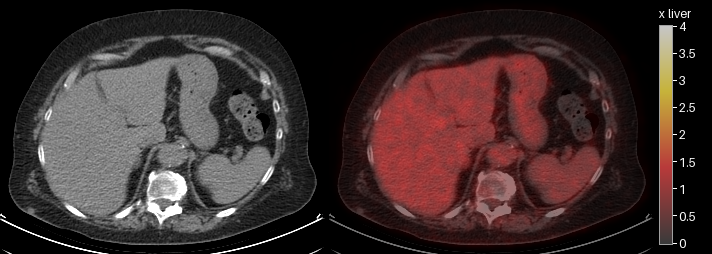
PET/CT with FDG, axial slice; left: CT; right: fused PET/CT.
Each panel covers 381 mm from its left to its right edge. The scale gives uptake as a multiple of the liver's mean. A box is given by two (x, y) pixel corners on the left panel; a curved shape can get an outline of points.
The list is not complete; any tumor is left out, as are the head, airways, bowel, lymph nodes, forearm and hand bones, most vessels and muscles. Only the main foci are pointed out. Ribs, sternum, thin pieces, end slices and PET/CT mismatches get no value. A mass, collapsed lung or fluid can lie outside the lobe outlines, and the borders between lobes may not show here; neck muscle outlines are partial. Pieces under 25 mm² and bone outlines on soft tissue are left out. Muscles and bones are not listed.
Abdomen.
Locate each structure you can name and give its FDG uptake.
Right adrenal gland: (134, 149)-(142, 167). Liver, (43, 57)-(178, 215), here 1.0 times the whole liver's mean. Spleen, (198, 147)-(270, 203), mean uptake 0.8 times the liver's. The stomach is at (174, 54)-(218, 148), mean uptake 0.9 times the liver's. Aorta (157, 144)-(187, 166): mean uptake 0.9 times the liver's. Inferior vena cava at (139, 136)-(156, 146).